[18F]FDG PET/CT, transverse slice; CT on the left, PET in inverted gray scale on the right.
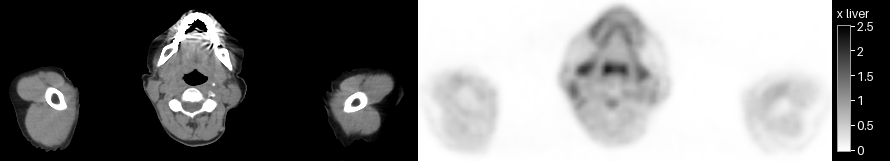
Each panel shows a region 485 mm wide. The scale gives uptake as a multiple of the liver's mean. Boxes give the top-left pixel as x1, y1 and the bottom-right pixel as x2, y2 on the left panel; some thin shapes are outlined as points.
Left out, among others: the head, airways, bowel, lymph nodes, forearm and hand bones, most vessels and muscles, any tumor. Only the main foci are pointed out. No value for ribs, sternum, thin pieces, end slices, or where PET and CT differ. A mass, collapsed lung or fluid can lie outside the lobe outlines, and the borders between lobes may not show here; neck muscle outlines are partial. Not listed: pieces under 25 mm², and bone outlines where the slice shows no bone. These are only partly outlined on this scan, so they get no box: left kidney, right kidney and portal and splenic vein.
Level of the middle cervical spine.
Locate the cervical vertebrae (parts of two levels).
At x1=183 y1=88 x2=201 y2=101 and x1=208 y1=92 x2=214 y2=96 and x1=169 y1=99 x2=194 y2=115 and x1=195 y1=101 x2=215 y2=113.
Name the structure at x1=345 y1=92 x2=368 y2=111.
Left humerus, mean uptake 0.5 times the liver's.
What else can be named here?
Right humerus: x1=45 y1=87 x2=65 y2=109; mean uptake 0.3 times the liver's
There is a focus of increased uptake at the level of the middle of the neck, near the midline, in front of the spine (peak uptake 2.3 times the liver's mean), at x1=184 y1=62 x2=209 y2=75. A focus of increased uptake lies at the level of the middle of the neck, right of the midline, in front of the spine, at x1=159 y1=62 x2=175 y2=75; peak uptake 2.0 times the liver's mean. Focal uptake at the level of the middle of the neck, left of the midline, in front of the spine, at x1=219 y1=68 x2=228 y2=79: peak uptake 1.6 times the liver's mean. There is a focus of increased uptake at the level of the middle of the neck, far right of the midline (peak uptake 1.5 times the liver's mean), at x1=153 y1=86 x2=158 y2=94. There is a focus of increased uptake at the level of the middle of the neck, over 4 cm in front of the spine (peak uptake 1.4 times the liver's mean), at x1=174 y1=22 x2=182 y2=34.